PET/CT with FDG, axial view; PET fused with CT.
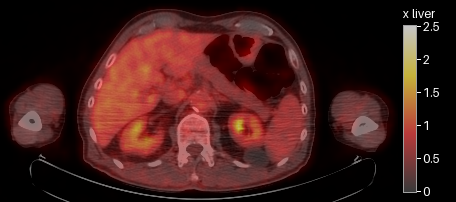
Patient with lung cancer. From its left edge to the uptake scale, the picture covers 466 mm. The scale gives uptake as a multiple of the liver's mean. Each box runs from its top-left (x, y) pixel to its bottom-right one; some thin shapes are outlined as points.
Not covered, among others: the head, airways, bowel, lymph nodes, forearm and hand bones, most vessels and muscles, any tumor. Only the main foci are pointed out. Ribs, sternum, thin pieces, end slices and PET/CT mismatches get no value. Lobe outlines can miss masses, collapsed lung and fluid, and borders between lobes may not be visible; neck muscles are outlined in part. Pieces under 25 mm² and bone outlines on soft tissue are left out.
The slice passes through the abdomen.
| Structure | Location | Uptake |
|---|---|---|
| left adrenal | (218, 96) to (231, 100) | - |
| left kidney | (228, 113) to (261, 146) | about 1.1 x liver |
| right kidney | (120, 117) to (163, 154) | about 1.2 x liver |
| liver | (93, 31) to (214, 145) | here 1.0 times the whole liver's mean |
| pancreas | outline (203, 64) (218, 69) (237, 89) (254, 95) (268, 110) (266, 117) (238, 103) (215, 88) (199, 72) (193, 71) | about 0.6 x liver |
| spleen | (265, 95) to (300, 161) | about 0.7 x liver |
| stomach with its contents | (206, 35) to (260, 63) | about 0.6 x liver |
| aorta | (189, 91) to (210, 109) | about 0.9 x liver |
| IVC | (162, 90) to (183, 104) | about 0.8 x liver |
| portal or splenic vein | (159, 82) to (172, 90) | - |
| left paraspinal muscles | (201, 160) to (260, 185) | about 0.3 x liver |
| right paraspinal muscles | (132, 163) to (190, 184) | about 0.4 x liver |
| left humerus | (352, 116) to (377, 135) | about 0.1 x liver |
| right humerus | (18, 110) to (41, 131) | about 0.2 x liver |
| vertebra | (177, 114) to (215, 166) | about 0.7 x liver |
| right ribs | (106, 54) to (115, 67) and (95, 78) to (101, 89) and (88, 97) to (92, 107) and (90, 128) to (95, 141) and (113, 159) to (122, 167) and (147, 161) to (160, 165) | - |
| left ribs | (290, 52) to (297, 67) and (300, 81) to (306, 92) and (302, 104) to (306, 114) and (301, 129) to (306, 139) and (278, 158) to (287, 165) and (233, 161) to (249, 167) | - |